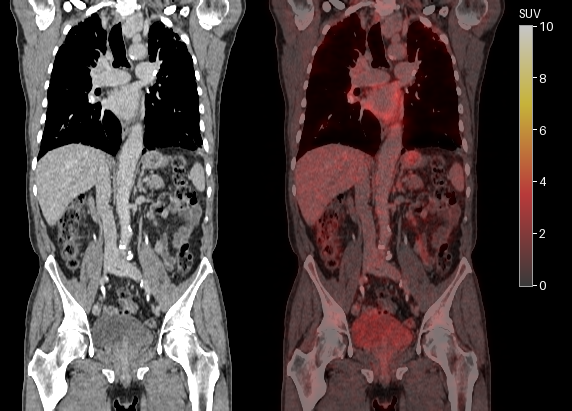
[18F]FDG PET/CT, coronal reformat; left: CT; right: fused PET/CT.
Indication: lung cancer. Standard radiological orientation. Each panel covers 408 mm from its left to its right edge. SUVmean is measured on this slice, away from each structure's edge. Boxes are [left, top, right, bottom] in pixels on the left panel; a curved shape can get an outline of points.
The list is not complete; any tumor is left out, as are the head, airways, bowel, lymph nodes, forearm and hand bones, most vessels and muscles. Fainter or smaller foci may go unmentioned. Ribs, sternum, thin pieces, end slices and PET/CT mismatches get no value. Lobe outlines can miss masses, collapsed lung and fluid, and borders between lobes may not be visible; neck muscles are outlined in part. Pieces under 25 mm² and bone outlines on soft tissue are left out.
The plane lies in the middle of the trunk.
[{"structure": "left adrenal gland", "location": "[136, 171, 145, 192]"}, {"structure": "urinary bladder", "location": "[92, 315, 147, 344]", "uptake": "peak SUV 2.9 in this picture"}, {"structure": "liver", "location": "[36, 143, 112, 226]", "uptake": "SUVmean 1.7"}, {"structure": "left lower lobe", "location": "[144, 83, 200, 149]", "uptake": "SUVmean 0.5, well below the liver"}, {"structure": "right lower lobe", "location": "[38, 101, 119, 157] and [64, 99, 74, 102]", "uptake": "SUVmean 0.7, below the liver"}, {"structure": "right middle lobe", "location": "[47, 77, 90, 106]", "uptake": "SUVmean 0.4, well below the liver"}, {"structure": "left upper lobe", "location": "[147, 23, 194, 106]", "uptake": "SUVmean 0.7, below the liver"}, {"structure": "right upper lobe", "location": "[51, 15, 105, 78]", "uptake": "SUVmean 0.7, below the liver"}, {"structure": "pancreas", "location": "[146, 175, 163, 189]", "uptake": "SUVmean 1.3, below the liver"}, {"structure": "spleen", "location": "[188, 161, 204, 190]", "uptake": "SUVmean 1.5, similar to the liver"}, {"structure": "stomach", "location": "[142, 150, 168, 168]", "uptake": "SUVmean 2.2, above the liver"}, {"structure": "left atrium", "location": "[106, 86, 137, 117]", "uptake": "SUVmean 1.7, similar to the liver"}, {"structure": "aorta", "location": "[116, 124, 142, 250] and [128, 45, 146, 57]", "uptake": "SUVmean 1.3, below the liver"}, {"structure": "left iliac artery", "location": "[141, 280, 149, 297] and [157, 306, 159, 309]"}, {"structure": "right iliac artery", "location": "[100, 276, 105, 288] and [92, 304, 97, 309]"}, {"structure": "left iliac vein", "location": "[111, 259, 140, 281] and [152, 308, 159, 316]", "uptake": "SUVmean 1.3, below the liver"}, {"structure": "right common iliac vein", "location": "[103, 255, 113, 271]", "uptake": "SUVmean 1.2, below the liver"}, {"structure": "right iliac vein", "location": "[92, 308, 99, 314]"}, {"structure": "inferior vena cava", "location": "[95, 160, 116, 254]", "uptake": "SUVmean 1.1, below the liver"}, {"structure": "portal and splenic vein", "location": "[143, 176, 147, 181]"}, {"structure": "pulmonary artery", "location": "[95, 69, 129, 85] and [136, 64, 151, 78]", "uptake": "SUVmean 1.3, below the liver"}, {"structure": "left gluteus medius", "location": "[204, 274, 222, 344]", "uptake": "SUVmean 0.6"}, {"structure": "right gluteus medius", "location": "[28, 272, 51, 350]", "uptake": "SUVmean 0.6"}, {"structure": "left gluteus minimus", "location": "[191, 287, 208, 344]", "uptake": "SUVmean 0.6"}, {"structure": "right gluteus minimus", "location": "outline 52,283 60,293 63,312 60,324 56,328 51,341 44,348 40,348 40,343 44,341 54,318", "uptake": "SUVmean 0.7"}, {"structure": "left iliopsoas", "location": "outline 143,246 144,248 149,248 156,255 168,281 172,285 186,280 197,270 194,281 168,309 161,307 144,277 139,258 140,250", "uptake": "SUVmean 0.7"}, {"structure": "right iliopsoas", "location": "[58, 240, 101, 309]", "uptake": "SUVmean 0.7"}, {"structure": "left ilium and acetabulum", "location": "outline 204,257 206,257 208,264 211,266 211,271 206,274 203,281 198,285 189,308 188,316 192,321 194,331 187,333 178,329 168,337 164,337 161,342 161,352 158,354 157,345 164,317 169,308 195,281", "uptake": "SUVmean 1.0"}, {"structure": "left inferior pubic (ischiopubic) ramus", "location": "[136, 366, 147, 378]"}, {"structure": "right ilium and acetabulum", "location": "outline 48,255 53,257 56,273 63,286 74,297 85,313 93,351 91,356 89,356 89,347 85,339 69,331 61,333 61,330 58,329 64,318 64,304 56,283 44,265", "uptake": "SUVmean 1.1"}, {"structure": "right inferior pubic (ischiopubic) ramus", "location": "[103, 370, 113, 382]"}, {"structure": "left clavicle", "location": "[164, 6, 175, 14]"}, {"structure": "right clavicle", "location": "[70, 0, 84, 8]", "uptake": "SUVmean 0.3"}, {"structure": "left femur", "location": "[164, 328, 218, 410]", "uptake": "SUVmean 0.7"}, {"structure": "right femur", "location": "[28, 330, 85, 410]", "uptake": "SUVmean 0.7"}, {"structure": "left humerus", "location": "[196, 0, 228, 27]", "uptake": "SUVmean 0.4"}, {"structure": "right humerus", "location": "[29, 0, 53, 14]", "uptake": "SUVmean 0.3"}, {"structure": "left scapula", "location": "[180, 8, 188, 16] and [199, 23, 209, 29]"}, {"structure": "right scapula", "location": "[35, 8, 54, 29] and [64, 0, 71, 10]", "uptake": "SUVmean 0.8"}, {"structure": "vertebrae (parts of three levels)", "location": "[125, 0, 135, 1] and [116, 0, 133, 14] and [127, 255, 131, 258]", "uptake": "SUVmean 1.5"}, {"structure": "right ribs", "location": "[86, 0, 110, 14] and [63, 26, 69, 33] and [53, 47, 56, 53] and [48, 64, 51, 72] and [44, 81, 48, 89] and [42, 99, 46, 106] and [40, 114, 44, 123] and [38, 131, 41, 142] and [32, 158, 35, 168] and [33, 184, 35, 194]"}, {"structure": "left ribs", "location": "[161, 19, 170, 25] and [181, 36, 187, 42] and [192, 56, 195, 63] and [195, 71, 198, 80] and [197, 88, 200, 95] and [199, 105, 203, 113] and [199, 122, 203, 130] and [204, 139, 207, 151] and [206, 163, 210, 174] and [207, 188, 210, 196]"}]
Focal uptake in the chest, right of the midline, next to the right middle lobe, at [89, 90, 93, 97]: peak SUV 2.7 in this picture.